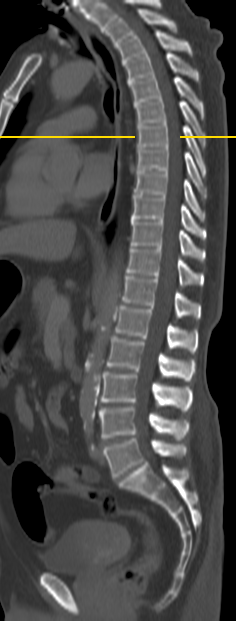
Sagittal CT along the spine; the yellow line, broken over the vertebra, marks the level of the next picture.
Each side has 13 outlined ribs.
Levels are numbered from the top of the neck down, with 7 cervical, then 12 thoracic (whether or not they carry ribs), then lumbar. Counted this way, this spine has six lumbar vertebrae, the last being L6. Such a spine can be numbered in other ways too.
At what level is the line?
Level: T7.
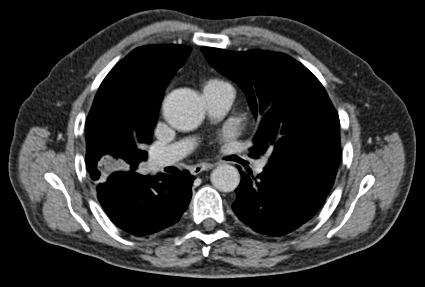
Axial CT, soft-tissue window.
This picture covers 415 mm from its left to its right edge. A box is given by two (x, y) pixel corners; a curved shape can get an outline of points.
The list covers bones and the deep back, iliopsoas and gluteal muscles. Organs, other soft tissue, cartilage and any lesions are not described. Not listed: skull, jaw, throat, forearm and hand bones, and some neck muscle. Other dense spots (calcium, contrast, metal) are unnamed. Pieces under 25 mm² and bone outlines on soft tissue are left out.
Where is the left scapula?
Outline (368, 175) (373, 177) (373, 183) (357, 198) (345, 222) (328, 235) (344, 219) (359, 191) (363, 178).
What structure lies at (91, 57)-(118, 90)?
Right 4th rib.
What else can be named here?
Left deep back muscles: (213, 240)-(257, 258)
Right 5th rib: (75, 114)-(84, 136)
Left 7th rib: outline (338, 190) (340, 196) (334, 209) (328, 218) (317, 229) (313, 230) (318, 225) (319, 214) (324, 209) (325, 203)
Right scapula: outline (47, 173) (52, 173) (59, 178) (69, 196) (72, 210) (84, 222) (87, 230) (71, 213) (64, 193) (45, 178)
Sternum: (193, 32)-(228, 47)
Right 6th rib: (76, 156)-(84, 181)
Right deep back muscles: (159, 240)-(200, 259)
T7 vertebra: (194, 188)-(222, 223) and (174, 231)-(228, 244)
Part of T6: (202, 247)-(208, 255)
Left 6th rib: (342, 143)-(351, 167)
Left 5th rib: (339, 111)-(348, 128)
Left 4th rib: (301, 60)-(326, 85)
Right 7th rib: outline (90, 202) (94, 202) (100, 208) (117, 230) (120, 238) (132, 244) (125, 244) (111, 236) (91, 210)